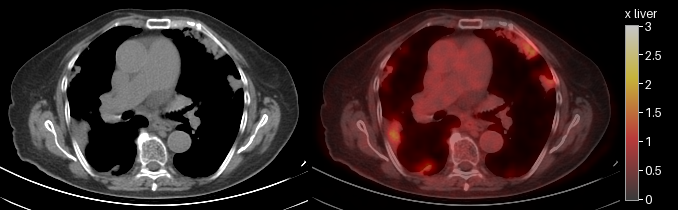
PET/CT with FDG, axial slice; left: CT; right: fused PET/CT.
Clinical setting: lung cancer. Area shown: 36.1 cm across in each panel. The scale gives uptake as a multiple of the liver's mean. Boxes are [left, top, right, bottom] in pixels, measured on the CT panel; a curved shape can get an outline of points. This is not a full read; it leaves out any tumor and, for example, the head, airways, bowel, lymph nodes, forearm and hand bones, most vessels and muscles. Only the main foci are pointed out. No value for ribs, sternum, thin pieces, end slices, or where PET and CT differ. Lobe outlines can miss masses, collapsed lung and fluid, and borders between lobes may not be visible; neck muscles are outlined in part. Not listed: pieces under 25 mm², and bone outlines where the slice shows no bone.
Chest.
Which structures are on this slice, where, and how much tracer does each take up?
Left lower lobe [174, 115, 240, 176]: mean uptake 0.2 times the liver's. Left upper lobe, [177, 40, 243, 118] and [163, 30, 170, 34], mean uptake 0.2 times the liver's. The aorta is at [116, 41, 144, 72] and [167, 131, 190, 153], mean uptake 0.8 times the liver's. Pulmonary artery, [112, 42, 176, 110] and [191, 117, 198, 125], mean uptake 0.7 times the liver's. Left deep back muscles: [158, 178, 183, 188]. Right deep back muscles at [126, 177, 150, 188]. Left scapula: [238, 115, 267, 152]. Right scapula at [45, 120, 75, 159]. The sternum is at [146, 19, 171, 28]. Vertebrae (parts of two levels), [139, 135, 166, 166] and [132, 169, 171, 179] and [152, 184, 156, 189], mean uptake 0.6 times the liver's. Right ribs: [68, 55, 77, 68] and [61, 78, 66, 91] and [65, 103, 69, 123] and [74, 142, 93, 175]. Left ribs: [197, 25, 225, 51] and [239, 70, 246, 83] and [244, 93, 249, 104] and [240, 113, 246, 131] and [211, 148, 234, 178].
Focal uptake in the chest, left of the midline, next to a left rib, at [216, 48, 221, 53]: peak uptake 1.5 times the liver's mean. Focal uptake in the chest, right of the midline, at [78, 131, 85, 138]: peak uptake 1.5 times the liver's mean.